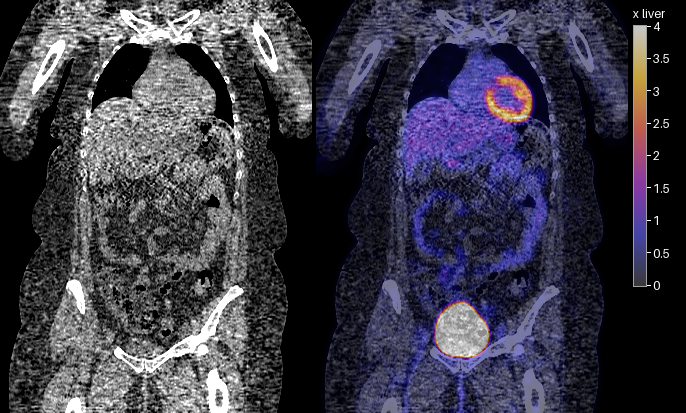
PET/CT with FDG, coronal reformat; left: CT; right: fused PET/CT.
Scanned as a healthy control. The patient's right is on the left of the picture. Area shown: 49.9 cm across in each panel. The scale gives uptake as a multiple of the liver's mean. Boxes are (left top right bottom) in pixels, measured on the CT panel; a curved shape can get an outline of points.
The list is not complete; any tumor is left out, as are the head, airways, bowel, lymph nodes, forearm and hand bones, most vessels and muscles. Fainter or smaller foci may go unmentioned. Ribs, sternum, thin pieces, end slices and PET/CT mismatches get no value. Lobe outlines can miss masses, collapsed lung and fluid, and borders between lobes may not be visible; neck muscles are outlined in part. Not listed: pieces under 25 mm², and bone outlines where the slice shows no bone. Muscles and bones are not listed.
The plane lies in the front part of the trunk.
[{"structure": "bladder", "location": "(126 338 162 355)", "uptake": "peak above the display maximum of 4 x liver"}, {"structure": "gallbladder", "location": "(99 161 118 184)", "uptake": "about 0.5 x liver"}, {"structure": "liver", "location": "(86 98 189 185)", "uptake": "mean uptake on this slice 1.0 times the whole liver's mean"}, {"structure": "middle lobe of the right lung", "location": "(91 73 141 107)", "uptake": "about 0.2 x liver"}, {"structure": "upper lobe of the left lung", "location": "outline 182,44 192,44 200,48 218,70 228,91 232,123 225,122 223,119 214,116 217,106 215,91 210,83 189,62 175,52 175,48", "uptake": "about 0.2 x liver"}, {"structure": "upper lobe of the right lung", "location": "(102 44 146 74)", "uptake": "about 0.2 x liver"}, {"structure": "pancreas", "location": "(145 148 182 176)", "uptake": "about 0.6 x liver"}, {"structure": "stomach with its contents", "location": "(174 124 201 153) and (129 164 144 179)", "uptake": "about 0.9 x liver"}, {"structure": "heart muscle", "location": "outline 183,75 199,76 205,79 213,89 215,107 207,118 185,118 177,115 169,107 168,88 173,88 176,79", "uptake": "about 3.1 x liver"}, {"structure": "right atrium", "location": "(132 67 160 107)", "uptake": "about 0.8 x liver"}, {"structure": "left ventricle", "location": "(176 81 209 113) and (169 81 174 87)", "uptake": "about 1.5 x liver"}, {"structure": "right ventricle", "location": "(157 86 168 110)"}, {"structure": "aorta", "location": "(149 53 171 84)", "uptake": "about 0.8 x liver"}, {"structure": "left external iliac artery", "location": "(183 321 187 327)"}, {"structure": "right external iliac or femoral artery", "location": "(104 327 109 333)"}, {"structure": "left external iliac or femoral vein", "location": "(179 325 185 336)"}, {"structure": "right external iliac or femoral vein", "location": "(106 331 114 343)"}, {"structure": "right ventricular outflow tract where it becomes the main pulmonary artery", "location": "(171 57 187 77)", "uptake": "about 0.8 x liver"}]
On PET there is increased uptake at (118 302 173 356), in or next to the bladder (peak above the display maximum of 4 x liver). The bladder's uptake reaches beyond its CT outline.